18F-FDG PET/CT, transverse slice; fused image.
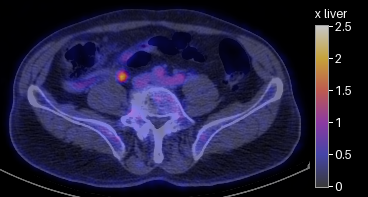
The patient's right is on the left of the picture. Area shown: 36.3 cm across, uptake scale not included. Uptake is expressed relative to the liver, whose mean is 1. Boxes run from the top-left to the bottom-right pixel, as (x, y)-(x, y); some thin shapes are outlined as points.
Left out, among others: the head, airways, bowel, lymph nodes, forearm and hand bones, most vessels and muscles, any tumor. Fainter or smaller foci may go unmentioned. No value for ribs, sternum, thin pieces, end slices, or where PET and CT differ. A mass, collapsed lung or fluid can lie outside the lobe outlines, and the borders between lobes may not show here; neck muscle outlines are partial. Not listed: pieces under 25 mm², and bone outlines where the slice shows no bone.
Pelvis.
Left iliac artery at (172, 74)-(183, 84). Right common iliac artery at (151, 66)-(162, 76). The left iliac vein is at (153, 76)-(175, 88). Right common iliac vein at (132, 73)-(151, 87). Left deep back muscles, (164, 139)-(191, 172), mean uptake 0.3 times the liver's. Right deep back muscles, (125, 138)-(151, 172), mean uptake 0.3 times the liver's. Left gluteus medius, (207, 103)-(276, 153), mean uptake 0.2 times the liver's. Right gluteus medius, outline (36, 109) (95, 133) (103, 140) (107, 151) (101, 152) (55, 135) (37, 119) (34, 114), mean uptake 0.3 times the liver's. The left psoas is at (182, 76)-(216, 113), mean uptake 0.2 times the liver's. Left iliacus at outline (259, 89) (261, 89) (261, 93) (257, 99) (242, 110) (218, 118) (210, 118) (235, 103) (247, 101). The right iliopsoas is at (58, 79)-(125, 118), mean uptake 0.3 times the liver's. The left ilium is at outline (276, 77) (282, 85) (279, 98) (216, 132) (195, 160) (192, 147) (199, 131) (216, 120) (249, 109), mean uptake 0.4 times the liver's. Right ilium outline (31, 85) (36, 86) (62, 112) (110, 126) (123, 144) (123, 156) (118, 159) (108, 143) (94, 130) (31, 104) (28, 99): mean uptake 0.5 times the liver's. Vertebrae (parts of two levels) outline (152, 88) (163, 88) (172, 93) (184, 113) (193, 121) (175, 131) (164, 132) (160, 143) (162, 159) (158, 162) (154, 160) (153, 130) (146, 127) (139, 136) (136, 129) (121, 120) (131, 112) (135, 99) and (142, 128)-(148, 136): mean uptake 0.5 times the liver's.